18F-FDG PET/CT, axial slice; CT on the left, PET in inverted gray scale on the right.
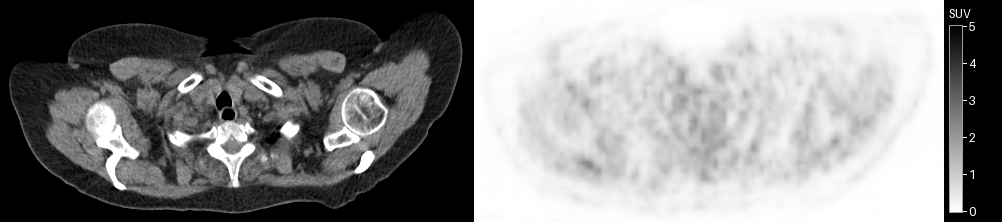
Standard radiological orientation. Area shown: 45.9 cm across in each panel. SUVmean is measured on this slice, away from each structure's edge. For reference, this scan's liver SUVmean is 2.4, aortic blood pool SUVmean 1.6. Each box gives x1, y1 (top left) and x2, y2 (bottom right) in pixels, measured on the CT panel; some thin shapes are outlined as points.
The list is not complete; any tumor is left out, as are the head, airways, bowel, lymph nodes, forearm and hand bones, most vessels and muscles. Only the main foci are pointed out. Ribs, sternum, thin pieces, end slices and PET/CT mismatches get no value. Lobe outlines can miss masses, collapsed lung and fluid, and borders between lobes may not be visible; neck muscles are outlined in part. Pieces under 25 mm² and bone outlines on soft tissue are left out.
Level of the thoracic inlet.
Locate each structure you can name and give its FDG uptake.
Anatomy and uptake:
- Left thyroid lobe: x1=223 y1=82 x2=241 y2=102
- Right thyroid lobe: x1=205 y1=83 x2=222 y2=104
- Left deep back muscles: x1=240 y1=159 x2=265 y2=181; SUVmean 0.9
- Right deep back muscles: x1=198 y1=160 x2=226 y2=182; SUVmean 0.9
- Left clavicle: x1=252 y1=77 x2=283 y2=96; SUVmean 0.8
- Right clavicle: x1=177 y1=75 x2=200 y2=93
- Left humerus: x1=341 y1=88 x2=386 y2=136; SUVmean 0.8
- Right humerus: x1=86 y1=101 x2=118 y2=139; SUVmean 0.9
- Left scapula: x1=324 y1=126 x2=360 y2=149 and x1=356 y1=151 x2=374 y2=171; SUVmean 0.8
- Right scapula: outline 118,126 125,140 138,150 135,157 122,156 115,165 115,176 123,188 114,185 105,168 111,151 96,142 109,136; SUVmean 0.9
- Vertebrae (parts of two levels): outline 225,122 243,125 246,134 244,141 233,138 219,144 225,153 237,154 245,145 255,147 238,167 237,187 230,186 227,165 207,150 218,137 218,127 and x1=259 y1=154 x2=266 y2=161; SUVmean 1.5
- Right rib: x1=198 y1=129 x2=214 y2=138 and x1=169 y1=132 x2=189 y2=145
- Left rib: x1=281 y1=122 x2=299 y2=136